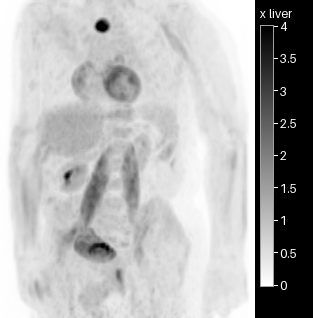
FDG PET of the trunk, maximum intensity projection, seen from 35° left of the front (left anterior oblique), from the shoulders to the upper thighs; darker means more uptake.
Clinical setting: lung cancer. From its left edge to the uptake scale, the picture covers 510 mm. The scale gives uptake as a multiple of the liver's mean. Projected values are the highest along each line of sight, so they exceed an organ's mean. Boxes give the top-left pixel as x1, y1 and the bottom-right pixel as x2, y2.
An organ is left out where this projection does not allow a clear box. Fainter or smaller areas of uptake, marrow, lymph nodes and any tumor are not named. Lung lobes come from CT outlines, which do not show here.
Heart, x1=70 y1=54 x2=143 y2=108, peak uptake 2.7 times the liver's mean. Liver x1=41 y1=99 x2=111 y2=168: projected value about 1.2 x the liver's mean. Spleen x1=132 y1=103 x2=176 y2=148: projected value about 0.8 x the liver's mean. Left kidney x1=125 y1=132 x2=152 y2=175: peak uptake 1.4 times the liver's mean. Right kidney x1=57 y1=162 x2=89 y2=198: peak uptake 3.8 times the liver's mean. The urinary bladder is at x1=71 y1=224 x2=122 y2=265, peak over 4 x liver, where the scale ends.
Focal uptake in the right lung field, in or next to the right upper lobe, at x1=94 y1=17 x2=111 y2=33: peak over 4 x liver, where the scale ends. An area of increased uptake lies over the right iliopsoas, covering x1=80 y1=172 x2=106 y2=223; peak uptake 2.7 times the liver's mean. There is a focus of increased uptake over the right iliopsoas (peak uptake 2.5 times the liver's mean), at x1=95 y1=157 x2=104 y2=170. Focal uptake over the left iliopsoas, at x1=127 y1=177 x2=136 y2=198: peak uptake 2.5 times the liver's mean. Focal uptake over the left iliopsoas, at x1=132 y1=172 x2=137 y2=178: peak uptake 2.1 times the liver's mean. Focal uptake in the chest, left of the midline, at x1=113 y1=54 x2=124 y2=63: peak uptake 1.6 times the liver's mean.
Further areas of uptake project over the abdomen or pelvis at x1=115 y1=269 x2=121 y2=280; peak uptake 2.5 times the liver's mean.